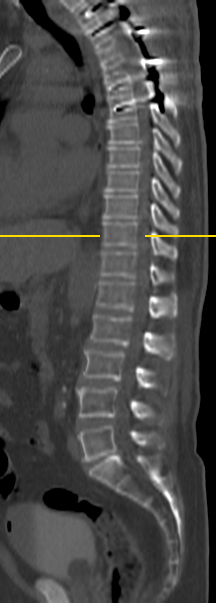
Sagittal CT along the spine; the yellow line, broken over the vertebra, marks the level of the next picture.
The line runs through the body of T11.
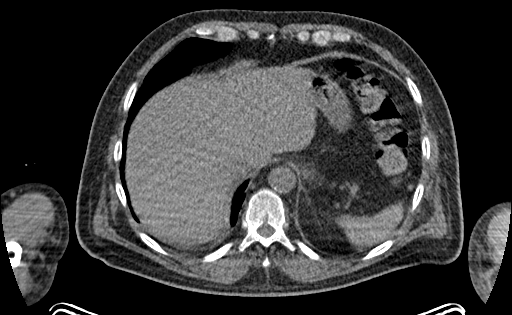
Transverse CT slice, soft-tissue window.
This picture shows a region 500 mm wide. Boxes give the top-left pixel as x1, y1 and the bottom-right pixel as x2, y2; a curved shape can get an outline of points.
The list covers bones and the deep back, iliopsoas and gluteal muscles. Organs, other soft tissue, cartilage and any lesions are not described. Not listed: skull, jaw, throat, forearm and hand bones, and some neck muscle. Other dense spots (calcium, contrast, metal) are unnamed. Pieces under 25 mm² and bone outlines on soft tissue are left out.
| Structure | Location |
|---|---|
| part of T10 | x1=264 y1=259 x2=268 y2=266 |
| T11 vertebra | x1=239 y1=190 x2=294 y2=251 |
| right humerus | x1=6 y1=240 x2=21 y2=266 |
| left deep back muscles | x1=272 y1=248 x2=330 y2=280 |
| right deep back muscles | x1=203 y1=247 x2=260 y2=278 |
| right ribs | x1=124 y1=83 x2=134 y2=109 and x1=115 y1=142 x2=120 y2=161 and x1=117 y1=184 x2=125 y2=206 and x1=141 y1=234 x2=166 y2=253 and x1=206 y1=243 x2=232 y2=259 |
| left ribs | x1=408 y1=80 x2=420 y2=104 and x1=423 y1=137 x2=428 y2=158 and x1=412 y1=185 x2=422 y2=210 and x1=296 y1=241 x2=317 y2=258 and x1=363 y1=242 x2=391 y2=259 |